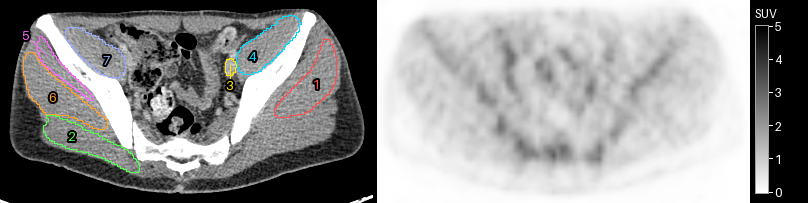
18F-FDG PET/CT, axial view; CT on the left, PET in inverted gray scale on the right.
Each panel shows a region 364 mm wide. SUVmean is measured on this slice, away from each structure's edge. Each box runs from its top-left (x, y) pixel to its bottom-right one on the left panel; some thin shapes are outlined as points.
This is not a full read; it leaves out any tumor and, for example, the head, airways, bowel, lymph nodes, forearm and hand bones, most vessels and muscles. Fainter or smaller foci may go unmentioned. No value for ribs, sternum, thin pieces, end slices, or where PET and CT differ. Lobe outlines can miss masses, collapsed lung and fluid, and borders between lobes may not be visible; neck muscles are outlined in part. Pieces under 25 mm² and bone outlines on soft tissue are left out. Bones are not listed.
Pelvis.
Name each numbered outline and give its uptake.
1: left gluteus medius, mean SUV 0.9
2: right gluteus maximus, mean SUV 0.7
3: left iliac vein
4: left iliopsoas muscle, mean SUV 1.0
5: right gluteus minimus, mean SUV 0.8
6: right gluteus medius, mean SUV 0.9
7: right iliopsoas muscle, mean SUV 1.1
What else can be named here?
Left iliac artery: (229, 50) to (236, 58)
Right iliac artery: (119, 44) to (127, 51)
Right iliac vein: (125, 52) to (135, 67)
Right paraspinal muscles: (157, 165) to (170, 172)
Left gluteus maximus: outline (325, 104) (332, 107) (333, 121) (322, 137) (270, 152) (239, 171) (226, 168) (228, 159) (257, 133); mean SUV 0.7
Left gluteus minimus: outline (311, 28) (316, 28) (322, 35) (315, 60) (309, 71) (282, 91) (283, 82) (299, 63); mean SUV 1.0